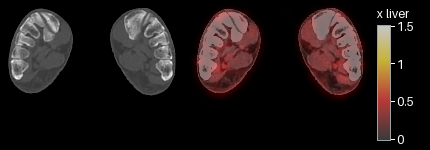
FDG PET/CT, transverse slice (bone window); left: CT; right: fused PET/CT.
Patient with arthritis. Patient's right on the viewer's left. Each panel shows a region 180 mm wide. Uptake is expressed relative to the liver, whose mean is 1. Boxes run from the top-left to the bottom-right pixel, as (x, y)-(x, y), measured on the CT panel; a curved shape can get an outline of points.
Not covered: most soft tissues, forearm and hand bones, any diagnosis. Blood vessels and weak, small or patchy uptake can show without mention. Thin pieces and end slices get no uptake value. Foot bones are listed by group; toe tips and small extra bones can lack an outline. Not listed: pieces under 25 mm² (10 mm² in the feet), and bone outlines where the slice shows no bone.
The slice passes through the ankles or feet.
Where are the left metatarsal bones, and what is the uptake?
At (124, 10)-(172, 80); mean uptake 0.1 times the liver's.
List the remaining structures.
Right tarsal and metatarsal bones: (10, 11)-(58, 80); mean uptake 0.1 times the liver's